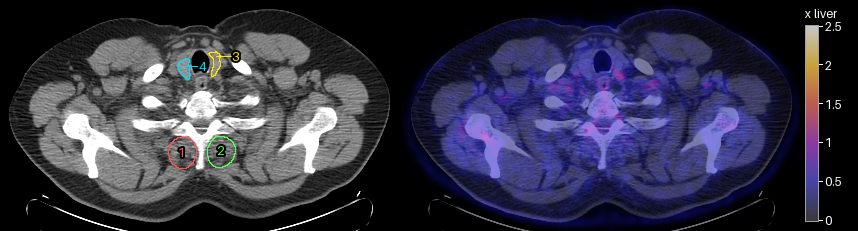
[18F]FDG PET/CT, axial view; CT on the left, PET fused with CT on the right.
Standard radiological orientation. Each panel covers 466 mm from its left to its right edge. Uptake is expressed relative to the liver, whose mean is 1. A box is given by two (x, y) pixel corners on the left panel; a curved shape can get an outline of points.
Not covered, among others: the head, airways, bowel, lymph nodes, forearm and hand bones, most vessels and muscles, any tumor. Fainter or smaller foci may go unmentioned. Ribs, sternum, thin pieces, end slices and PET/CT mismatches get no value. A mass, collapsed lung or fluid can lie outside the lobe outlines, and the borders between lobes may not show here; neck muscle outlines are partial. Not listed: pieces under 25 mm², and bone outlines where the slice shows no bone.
Lower neck and top of the chest.
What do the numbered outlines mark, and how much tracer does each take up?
1: right deep back muscles, mean uptake 0.5 times the liver's
2: left deep back muscles, mean uptake 0.4 times the liver's
3: left thyroid lobe
4: right thyroid lobe
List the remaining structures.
Left clavicle: (233, 59)-(250, 74)
Right clavicle: (143, 65)-(161, 82)
Right humerus: (65, 111)-(83, 123)
Left scapula: outline (322, 107) (335, 113) (336, 123) (318, 137) (312, 161) (314, 169) (308, 172) (304, 169) (306, 151) (303, 146) (288, 146) (283, 150) (281, 148); mean uptake 0.5 times the liver's
Right scapula: outline (84, 116) (88, 118) (92, 128) (108, 135) (112, 144) (122, 153) (112, 149) (100, 149) (95, 155) (95, 177) (88, 174) (83, 158) (83, 142) (67, 135) (63, 128) (65, 122) (75, 124); mean uptake 0.6 times the liver's
Vertebrae (parts of three levels): (192, 92)-(210, 98) and (185, 99)-(215, 117) and outline (216, 120) (232, 131) (214, 134) (208, 140) (203, 147) (202, 167) (197, 168) (199, 147) (196, 142) (189, 135) (175, 135) (172, 131) (187, 122) (196, 133) (203, 135); mean uptake 0.7 times the liver's
Right ribs: (143, 97)-(161, 108) and (181, 100)-(186, 106) and (133, 116)-(183, 131)
Left ribs: (213, 96)-(258, 106) and (222, 118)-(265, 129)